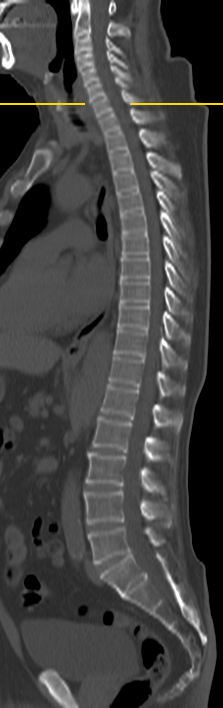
The yellow line on this side view shows where the following axial slice lies.
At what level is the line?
Level: C7.
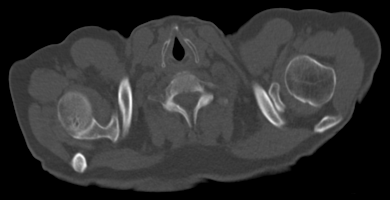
Transverse CT slice, bone window.
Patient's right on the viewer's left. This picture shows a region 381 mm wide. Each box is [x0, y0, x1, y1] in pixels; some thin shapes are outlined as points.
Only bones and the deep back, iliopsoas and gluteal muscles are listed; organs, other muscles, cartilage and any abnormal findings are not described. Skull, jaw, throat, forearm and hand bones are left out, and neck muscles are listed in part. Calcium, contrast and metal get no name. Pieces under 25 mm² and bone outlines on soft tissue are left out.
| Structure | Location |
|---|---|
| C7 vertebra | outline 186,74 216,85 209,87 205,84 204,92 179,92 171,99 187,111 191,126 182,113 168,110 159,101 148,98 151,94 164,96 171,80 and [192, 93, 211, 123] |
| left clavicle | outline 254,83 266,92 274,109 285,119 283,127 273,124 262,112 254,94 |
| right clavicle | [119, 76, 131, 135] |
| left humerus | [284, 54, 335, 106] |
| right humerus | [57, 91, 94, 134] |
| left scapula | [268, 84, 286, 117] and [315, 115, 340, 132] |
| right scapula | [71, 114, 119, 141] and [71, 152, 86, 172] |
| left deep back muscles (part) | [199, 110, 221, 140] |
| right deep back muscles (part) | [154, 114, 184, 141] |